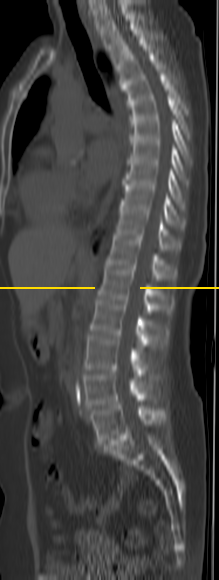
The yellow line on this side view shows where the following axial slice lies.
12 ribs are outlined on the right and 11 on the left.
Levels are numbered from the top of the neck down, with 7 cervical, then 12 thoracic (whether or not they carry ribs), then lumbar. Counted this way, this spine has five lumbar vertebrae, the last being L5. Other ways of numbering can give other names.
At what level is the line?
The line crosses the L1 vertebral body.
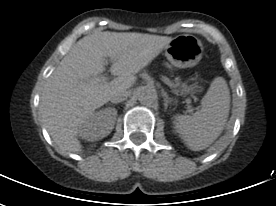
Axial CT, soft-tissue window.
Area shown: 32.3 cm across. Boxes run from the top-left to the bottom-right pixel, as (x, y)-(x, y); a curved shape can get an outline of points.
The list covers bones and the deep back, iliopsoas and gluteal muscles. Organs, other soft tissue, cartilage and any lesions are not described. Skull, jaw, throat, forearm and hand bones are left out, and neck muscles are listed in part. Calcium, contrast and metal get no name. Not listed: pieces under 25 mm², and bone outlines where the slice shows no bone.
On this slice:
L1 vertebra: outline (137, 107) (147, 109) (153, 116) (152, 140) (169, 149) (161, 148) (151, 152) (141, 147) (136, 155) (133, 147) (120, 150) (116, 146) (106, 145) (123, 138) (124, 117)
Left deep back muscles: (141, 151)-(191, 180)
Right deep back muscles: (82, 151)-(132, 179)
Left psoas: (156, 121)-(162, 137)
Right psoas: (116, 123)-(120, 136)
Right ribs: (43, 67)-(51, 77) and (34, 95)-(37, 106) and (43, 130)-(50, 144) and (70, 155)-(81, 160)
Left ribs: (226, 60)-(233, 69) and (237, 86)-(242, 96) and (233, 120)-(239, 134) and (203, 155)-(215, 162)